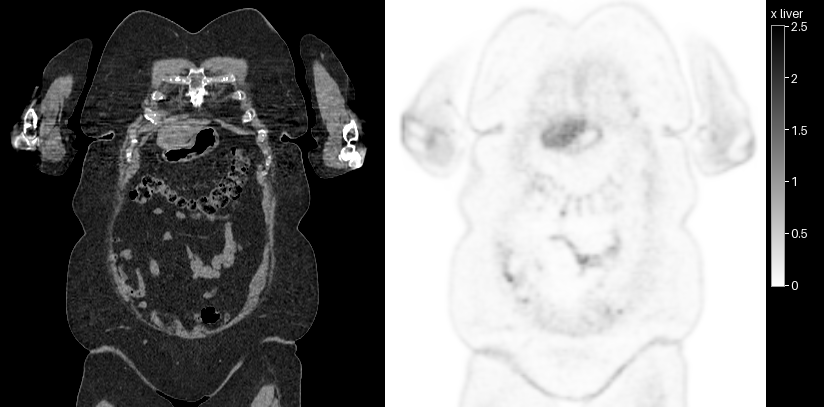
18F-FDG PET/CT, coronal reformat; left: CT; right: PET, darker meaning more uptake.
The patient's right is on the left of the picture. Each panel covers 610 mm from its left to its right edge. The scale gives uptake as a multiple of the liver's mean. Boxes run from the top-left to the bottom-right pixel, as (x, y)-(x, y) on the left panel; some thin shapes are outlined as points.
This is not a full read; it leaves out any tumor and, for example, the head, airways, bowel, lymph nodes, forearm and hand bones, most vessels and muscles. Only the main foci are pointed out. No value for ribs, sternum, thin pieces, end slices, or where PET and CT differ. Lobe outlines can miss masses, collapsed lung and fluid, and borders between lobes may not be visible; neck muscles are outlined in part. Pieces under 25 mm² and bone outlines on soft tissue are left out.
The plane lies in the front part of the trunk.
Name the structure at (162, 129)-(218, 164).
Stomach, mean uptake 0.3 times the liver's.
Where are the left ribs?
At (237, 91)-(244, 99) and (243, 108)-(254, 121) and (260, 130)-(265, 135).
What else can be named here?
Liver: (156, 122)-(207, 150) and (143, 139)-(145, 142); mean uptake on this slice 0.9 times the whole liver's mean
Sternum: (187, 69)-(206, 104)
Left humerus: (340, 120)-(357, 160); mean uptake 0.2 times the liver's
Right humerus: (22, 108)-(37, 141); mean uptake 0.3 times the liver's
Right rib: (152, 94)-(154, 99)